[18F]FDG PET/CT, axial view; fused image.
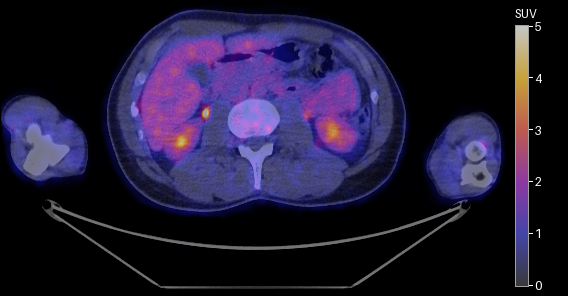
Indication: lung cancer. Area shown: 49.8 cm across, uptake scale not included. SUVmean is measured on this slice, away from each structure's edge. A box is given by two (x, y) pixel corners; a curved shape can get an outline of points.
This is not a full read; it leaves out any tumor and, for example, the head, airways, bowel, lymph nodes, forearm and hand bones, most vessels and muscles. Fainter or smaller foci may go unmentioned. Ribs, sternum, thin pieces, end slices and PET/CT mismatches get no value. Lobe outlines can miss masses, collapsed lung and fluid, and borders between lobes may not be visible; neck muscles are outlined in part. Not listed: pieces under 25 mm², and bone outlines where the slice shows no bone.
Abdominal level.
[{"structure": "gallbladder", "location": "(186, 59)-(211, 82)", "uptake": "SUVmean 0.8"}, {"structure": "left kidney", "location": "(315, 117)-(356, 150)", "uptake": "SUVmean 2.7"}, {"structure": "right kidney", "location": "(169, 123)-(199, 155)", "uptake": "SUVmean 3.0"}, {"structure": "liver", "location": "outline (203, 28) (216, 29) (223, 45) (231, 37) (243, 34) (270, 32) (277, 34) (279, 39) (248, 51) (229, 51) (224, 47) (223, 55) (213, 61) (189, 58) (185, 65) (199, 82) (199, 104) (190, 118) (171, 131) (159, 150) (154, 150) (147, 141) (141, 113) (144, 86) (164, 49) (175, 37)", "uptake": "SUVmean 1.9"}, {"structure": "pancreas", "location": "(220, 65)-(260, 87)", "uptake": "SUVmean 1.3"}, {"structure": "stomach", "location": "(248, 42)-(303, 70)", "uptake": "SUVmean 1.0"}, {"structure": "aorta", "location": "(251, 82)-(267, 96)"}, {"structure": "inferior vena cava", "location": "(228, 86)-(247, 98)"}, {"structure": "left deep back muscles", "location": "(264, 153)-(337, 195)", "uptake": "SUVmean 0.6"}, {"structure": "right deep back muscles", "location": "(177, 159)-(251, 199)", "uptake": "SUVmean 0.6"}, {"structure": "left psoas", "location": "(277, 96)-(310, 142)", "uptake": "SUVmean 0.7"}, {"structure": "right psoas", "location": "(203, 104)-(228, 147)", "uptake": "SUVmean 0.6"}, {"structure": "right humerus", "location": "(23, 123)-(68, 165)", "uptake": "SUVmean 0.4"}, {"structure": "vertebra", "location": "(228, 100)-(278, 137) and outline (267, 145) (271, 145) (271, 152) (262, 159) (259, 187) (256, 188) (253, 166) (247, 157) (240, 154) (239, 147) (257, 152)", "uptake": "SUVmean 1.4"}, {"structure": "right rib", "location": "(131, 103)-(137, 115)"}, {"structure": "left rib", "location": "(373, 94)-(377, 102)"}]
On PET there is increased uptake at (179, 138)-(184, 145), in or next to the right kidney (peak SUV 4.6 in this picture).
There is also increased uptake at (202, 109)-(207, 117) (peak above SUV 5, the top of the scale).